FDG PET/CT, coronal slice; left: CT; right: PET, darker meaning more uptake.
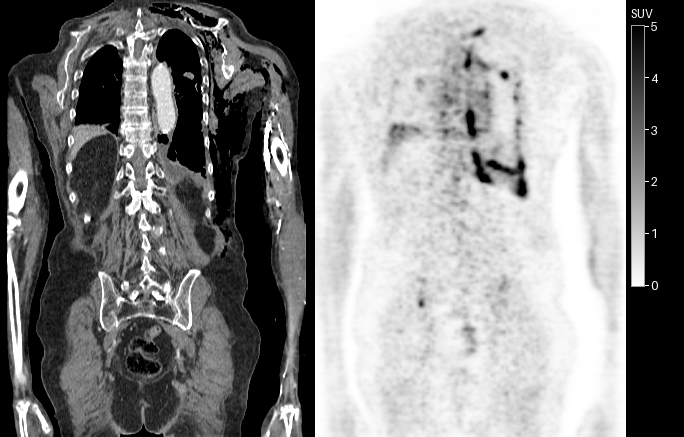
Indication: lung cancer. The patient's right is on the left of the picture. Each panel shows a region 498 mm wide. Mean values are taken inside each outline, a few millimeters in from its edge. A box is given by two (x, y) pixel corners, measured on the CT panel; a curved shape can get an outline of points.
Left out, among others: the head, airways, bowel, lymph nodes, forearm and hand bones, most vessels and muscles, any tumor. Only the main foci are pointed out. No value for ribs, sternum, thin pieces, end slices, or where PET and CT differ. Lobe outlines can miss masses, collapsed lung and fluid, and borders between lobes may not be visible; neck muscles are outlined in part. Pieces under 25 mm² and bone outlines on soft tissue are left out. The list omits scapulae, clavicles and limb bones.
The plane lies in the back part of the trunk.
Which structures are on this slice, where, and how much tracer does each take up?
On this slice:
- Liver: (71, 126)-(100, 157); SUVmean about 2.3
- Left lower lobe: (172, 75)-(204, 168); SUVmean about 0.8
- Right lower lobe: (75, 60)-(121, 134); SUVmean about 0.8
- Left upper lobe: (156, 30)-(200, 83); SUVmean about 0.7 away from the focus
- Right upper lobe: (84, 45)-(118, 70); SUVmean about 0.9
- Aorta: (152, 64)-(175, 132); SUVmean about 1.8
- Left deep back muscles: (152, 212)-(186, 271) and (142, 13)-(160, 29); SUVmean about 0.8
- Right deep back muscles: (100, 210)-(138, 282) and (114, 13)-(135, 35); SUVmean about 0.7
- Left gluteus maximus: (178, 306)-(232, 430); SUVmean about 0.8
- Right gluteus maximus: (60, 294)-(111, 432); SUVmean about 0.7
- Left gluteus medius: (192, 278)-(212, 322); SUVmean about 0.7
- Right gluteus medius: (90, 278)-(100, 301); SUVmean about 0.7
- Left hip bone: (174, 268)-(198, 329); SUVmean about 1.1
- Right hip bone: (98, 272)-(118, 329); SUVmean about 1.3
- Sacrum: (115, 291)-(176, 325) and (152, 291)-(163, 299); SUVmean about 0.6
- Vertebrae (parts of 16 levels): (137, 9)-(140, 16) and (135, 21)-(142, 31) and (117, 30)-(122, 35) and (127, 30)-(156, 42) and (128, 41)-(135, 63) and (138, 43)-(147, 63) and (125, 62)-(146, 78) and (123, 79)-(146, 93) and (122, 96)-(147, 108) and (123, 111)-(148, 125) and (125, 126)-(149, 142) and (125, 144)-(132, 157) and (140, 144)-(151, 157) and (125, 163)-(133, 179) and (145, 163)-(153, 179) and (122, 180)-(165, 213) and (115, 193)-(119, 198) and (153, 203)-(158, 213) and (125, 206)-(130, 215) and (139, 214)-(149, 230) and (142, 234)-(149, 250) and (141, 257)-(153, 273) and (140, 276)-(160, 288) and (124, 281)-(127, 286) and (164, 283)-(168, 290); SUVmean about 1.8
- Right ribs: (107, 43)-(114, 46) and (116, 43)-(122, 48) and (82, 45)-(102, 59) and (123, 56)-(127, 67) and (74, 71)-(81, 80) and (71, 90)-(77, 98) and (70, 109)-(74, 119) and (120, 128)-(122, 132) and (68, 135)-(72, 145) and (120, 146)-(123, 155) and (67, 163)-(70, 173) and (116, 169)-(122, 179) and (70, 193)-(74, 202) and (84, 216)-(89, 222)
- Left ribs: (158, 28)-(163, 35) and (192, 38)-(202, 50) and (148, 43)-(151, 52) and (200, 58)-(207, 67) and (203, 75)-(207, 85) and (202, 94)-(207, 104) and (203, 113)-(207, 125) and (205, 137)-(207, 147) and (154, 144)-(155, 149) and (208, 163)-(212, 173) and (156, 169)-(163, 177) and (208, 191)-(212, 200) and (205, 208)-(209, 217)
Focal uptake in the lower chest or upper abdomen, left of the midline, next to the aorta, at (150, 109)-(160, 136): peak over SUV 5, where the scale ends. A focus of increased uptake lies in the lower chest or upper abdomen, left of the midline, at (157, 152)-(175, 181); peak over SUV 5, where the scale ends. An area of increased uptake lies in the chest, left of the midline, next to the left lower lobe, covering (171, 156)-(209, 173); peak over SUV 5, where the scale ends. A focus of increased uptake lies in the left lung field, in or next to the left upper lobe, at (185, 71)-(193, 78); peak over SUV 5, where the scale ends. Focal uptake in the chest, left of the midline, next to the left upper lobe and the aorta, at (148, 51)-(156, 67): peak over SUV 5, where the scale ends. There is a focus of increased uptake in the chest, left of the midline, next to the left upper lobe and a left rib (peak SUV 4.8 in this picture), at (161, 28)-(168, 35).
There is increased uptake at (202, 178)-(210, 196) (peak over SUV 5, where the scale ends).